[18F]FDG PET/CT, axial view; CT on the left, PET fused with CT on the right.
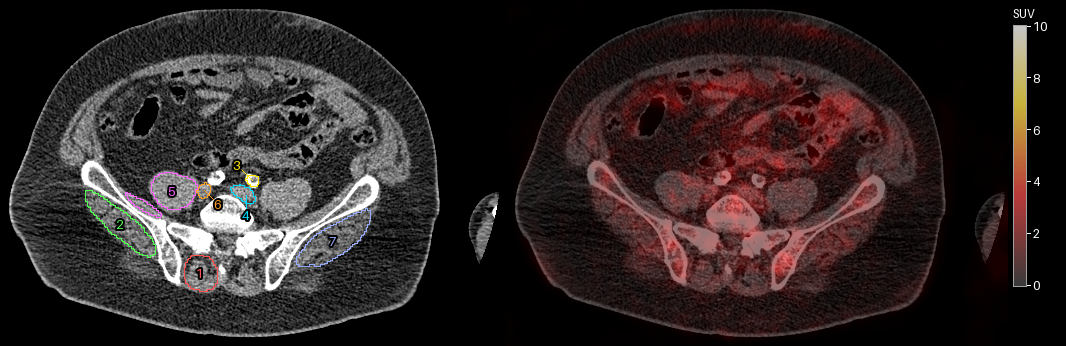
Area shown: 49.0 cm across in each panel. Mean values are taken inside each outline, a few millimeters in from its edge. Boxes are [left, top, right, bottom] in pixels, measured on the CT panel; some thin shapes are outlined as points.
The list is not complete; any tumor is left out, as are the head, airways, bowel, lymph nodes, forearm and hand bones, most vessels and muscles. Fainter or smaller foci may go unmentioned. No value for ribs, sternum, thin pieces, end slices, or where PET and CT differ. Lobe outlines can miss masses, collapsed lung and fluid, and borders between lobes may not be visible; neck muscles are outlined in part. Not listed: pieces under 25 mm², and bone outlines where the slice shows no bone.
The slice passes through the pelvis.
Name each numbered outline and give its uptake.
1: right deep back muscles, SUVmean 1.0
2: right gluteus medius, SUVmean 1.1
3: left iliac artery
4: left iliac vein, SUVmean 2.0
5: right psoas and iliacus, SUVmean 1.1
6: right iliac vein
7: left gluteus medius, SUVmean 1.2
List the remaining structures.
Right iliac artery: [208, 172, 223, 184]
Left deep back muscles: [230, 261, 261, 294]; SUVmean 0.9
Left gluteus maximus: [293, 272, 324, 288]
Right gluteus maximus: [117, 252, 155, 278]; SUVmean 0.8
Left psoas: [259, 179, 307, 218]; SUVmean 0.9
Left iliacus: outline 350,181 350,187 340,203 327,214 298,227 290,226 291,222 323,205; SUVmean 0.6
Left ilium: outline 366,174 378,184 374,199 359,211 333,220 308,235 293,254 280,282 275,288 266,289 265,263 286,234 319,221; SUVmean 2.0
Right ilium: outline 89,160 99,163 112,183 136,208 164,221 166,234 176,246 181,260 179,284 165,275 156,242 147,226 124,206 84,182 82,166; SUVmean 1.8
Sacrum: [167, 222, 212, 248] and [236, 228, 283, 251]; SUVmean 1.5
Vertebra: [201, 196, 252, 226] and [198, 245, 209, 251] and [236, 249, 246, 255]; SUVmean 2.4